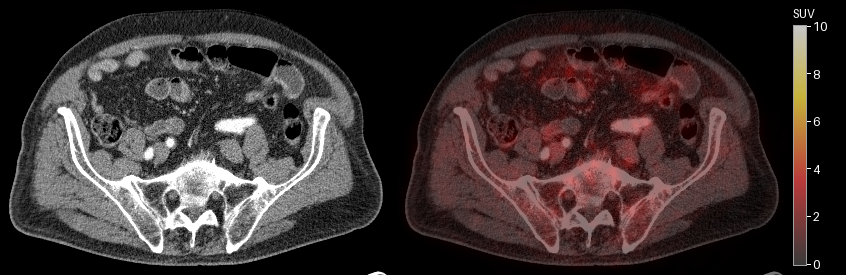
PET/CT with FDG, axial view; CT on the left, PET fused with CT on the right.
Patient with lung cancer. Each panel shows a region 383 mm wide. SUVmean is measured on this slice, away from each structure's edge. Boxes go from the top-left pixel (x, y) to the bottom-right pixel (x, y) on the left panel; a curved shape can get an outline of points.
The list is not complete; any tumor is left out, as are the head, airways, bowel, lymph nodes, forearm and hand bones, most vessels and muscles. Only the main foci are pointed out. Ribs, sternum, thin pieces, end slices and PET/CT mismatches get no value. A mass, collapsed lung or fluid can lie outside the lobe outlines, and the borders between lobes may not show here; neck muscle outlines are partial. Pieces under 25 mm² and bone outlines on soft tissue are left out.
The slice passes through the pelvis.
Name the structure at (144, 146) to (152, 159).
Right iliac artery.
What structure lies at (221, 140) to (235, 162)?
Left iliac vein.
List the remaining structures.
Left ilium: outline (317, 108) (328, 112) (329, 121) (322, 156) (316, 167) (280, 194) (260, 215) (249, 238) (229, 253) (226, 231) (230, 220) (263, 187) (261, 178) (269, 185) (280, 185) (309, 161); SUVmean 1.4
Right gluteus minimus: outline (56, 123) (62, 125) (69, 157) (86, 182) (64, 170) (53, 134); SUVmean 1.0
Right gluteus medius: outline (43, 134) (51, 135) (54, 140) (60, 170) (116, 206) (122, 214) (122, 222) (109, 221) (82, 208) (52, 207) (36, 197) (33, 180); SUVmean 0.8
Left gluteus maximus: (257, 220) to (293, 241); SUVmean 0.6
Right iliopsoas: (81, 129) to (145, 179); SUVmean 1.1
Left iliopsoas: (243, 128) to (311, 181); SUVmean 0.9
Left deep back muscles: (198, 229) to (223, 253); SUVmean 0.9
Right deep back muscles: (166, 231) to (186, 253); SUVmean 0.7
Right gluteus maximus: (58, 212) to (139, 245); SUVmean 0.7
Left iliac artery: (217, 120) to (228, 131)
Right ilium: outline (63, 106) (74, 117) (89, 164) (113, 182) (131, 175) (131, 187) (162, 229) (162, 251) (153, 251) (140, 238) (117, 203) (76, 167) (70, 153) (66, 122) (58, 111); SUVmean 1.3
Left gluteus medius: outline (335, 137) (342, 143) (348, 162) (346, 190) (279, 221) (264, 221) (267, 212) (284, 195) (326, 165) (330, 143); SUVmean 0.8
Sacrum: (132, 154) to (262, 239); SUVmean 1.5
Right iliac vein: (155, 143) to (168, 161)